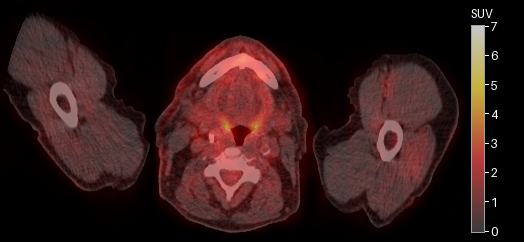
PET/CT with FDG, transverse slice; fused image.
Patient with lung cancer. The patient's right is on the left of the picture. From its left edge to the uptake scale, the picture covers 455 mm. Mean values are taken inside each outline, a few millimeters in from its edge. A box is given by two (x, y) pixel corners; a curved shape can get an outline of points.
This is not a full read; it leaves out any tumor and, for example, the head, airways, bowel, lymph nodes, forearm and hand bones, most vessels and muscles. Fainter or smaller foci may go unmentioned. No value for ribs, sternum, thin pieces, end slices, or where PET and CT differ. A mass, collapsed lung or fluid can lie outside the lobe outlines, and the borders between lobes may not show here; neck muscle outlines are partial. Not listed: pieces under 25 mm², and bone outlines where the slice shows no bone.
Level of the upper cervical spine.
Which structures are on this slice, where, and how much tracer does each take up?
Anatomy and uptake:
- Left humerus: (377, 119)-(402, 161); SUVmean about 0.9
- Right humerus: (50, 82)-(77, 127); SUVmean about 0.7
- Cervical vertebrae (parts of two levels): (224, 147)-(239, 154) and outline (221, 153) (226, 160) (236, 160) (243, 155) (251, 160) (245, 165) (257, 170) (256, 182) (241, 182) (230, 200) (226, 199) (226, 190) (220, 181) (214, 175) (204, 174) (206, 167) (213, 166)
There is a focus of increased uptake at the level of the upper neck, near the midline, in front of the spine (peak SUV 4.2 in this picture), at (222, 122)-(229, 129).